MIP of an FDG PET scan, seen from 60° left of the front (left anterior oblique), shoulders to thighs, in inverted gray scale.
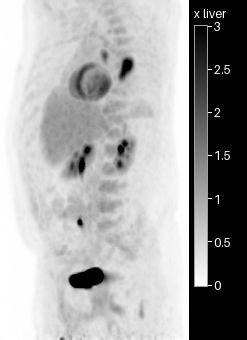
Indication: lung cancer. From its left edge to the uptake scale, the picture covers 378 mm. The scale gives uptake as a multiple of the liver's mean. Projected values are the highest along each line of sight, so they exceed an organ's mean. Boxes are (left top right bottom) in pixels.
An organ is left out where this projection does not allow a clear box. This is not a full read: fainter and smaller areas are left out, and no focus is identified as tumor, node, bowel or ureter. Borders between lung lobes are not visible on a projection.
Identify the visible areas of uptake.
| Structure | Location | Uptake |
|---|---|---|
| heart | (54 57 112 105) | up to 2.5 x liver |
| liver | (38 84 115 170) | around 1.1 on the scale as projected |
| spleen | (124 95 155 123) | around 0.7 on the scale as projected |
| left kidney | (107 132 139 180) | peak above the display maximum of 3 x liver |
| right kidney | (59 139 101 190) | peak above the display maximum of 3 x liver |
| bladder | (66 267 111 290) | peak above the display maximum of 3 x liver |
Focal uptake in the chest, left of the midline, at (117 57 133 80): peak above the display maximum of 3 x liver. Focal uptake in the chest, near the midline, at (100 49 108 63): up to 2.2 x liver.
Further areas of uptake project over the abdomen or pelvis at (76 217 83 225); peak above the display maximum of 3 x liver.